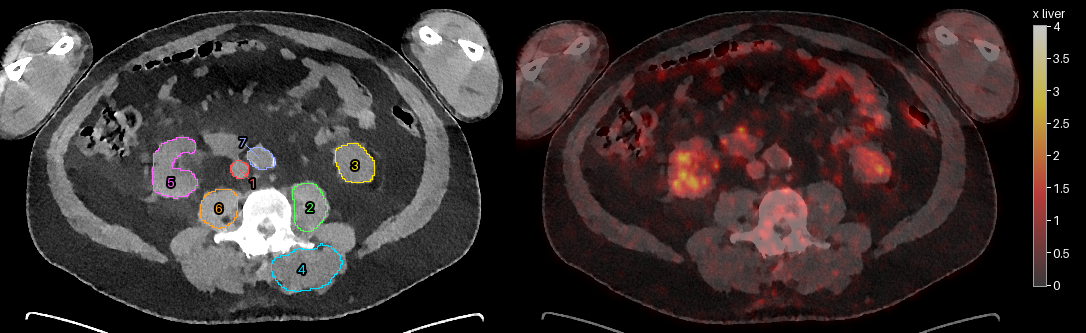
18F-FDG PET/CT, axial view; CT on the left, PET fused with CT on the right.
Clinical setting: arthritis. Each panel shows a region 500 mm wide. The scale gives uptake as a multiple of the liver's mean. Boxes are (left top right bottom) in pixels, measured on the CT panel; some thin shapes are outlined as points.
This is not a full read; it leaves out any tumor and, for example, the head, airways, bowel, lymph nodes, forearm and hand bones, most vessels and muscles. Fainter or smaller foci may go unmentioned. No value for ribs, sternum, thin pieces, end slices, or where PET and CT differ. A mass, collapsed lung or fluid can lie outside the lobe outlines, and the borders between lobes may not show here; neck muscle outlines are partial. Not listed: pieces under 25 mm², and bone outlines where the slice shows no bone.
Abdominal level.
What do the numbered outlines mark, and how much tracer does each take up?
1: inferior vena cava, mean uptake 0.9 times the liver's
2: left psoas, mean uptake 0.2 times the liver's
3: left kidney, mean uptake 1.2 times the liver's
4: left deep back muscles, mean uptake 0.2 times the liver's
5: right kidney, mean uptake 1.5 times the liver's
6: right psoas, mean uptake 0.2 times the liver's
7: aorta, mean uptake 0.5 times the liver's
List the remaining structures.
Right deep back muscles: (186 245 257 291); mean uptake 0.2 times the liver's
Vertebrae (parts of two levels): (215 189 313 256) and (249 241 260 254) and (272 243 279 251); mean uptake 0.7 times the liver's
On PET there is increased uptake at (158 181 162 187), (162 153 172 161) and (163 171 181 187), in or next to the right kidney (highest among them: peak uptake 2.8 times the liver's mean).